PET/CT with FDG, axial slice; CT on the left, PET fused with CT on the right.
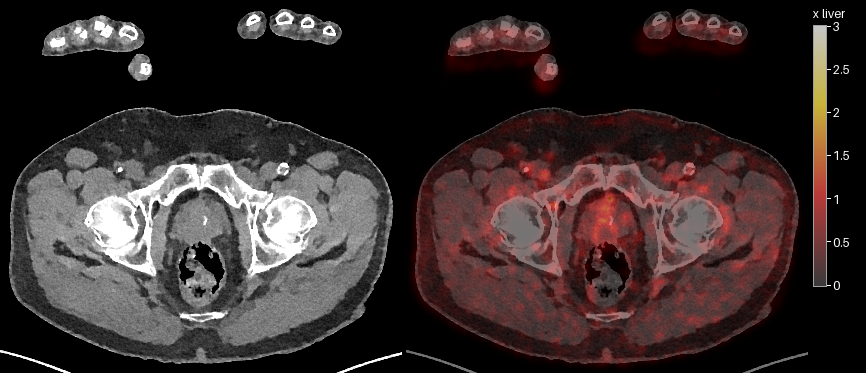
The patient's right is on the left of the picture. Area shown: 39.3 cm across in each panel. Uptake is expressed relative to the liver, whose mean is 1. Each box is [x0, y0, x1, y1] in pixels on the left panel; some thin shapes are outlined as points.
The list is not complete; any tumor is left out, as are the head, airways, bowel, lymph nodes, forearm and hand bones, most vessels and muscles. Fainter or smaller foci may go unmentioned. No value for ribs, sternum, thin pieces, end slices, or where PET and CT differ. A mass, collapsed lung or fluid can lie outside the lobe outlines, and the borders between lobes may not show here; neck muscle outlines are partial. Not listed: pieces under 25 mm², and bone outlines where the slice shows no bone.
Pelvis.
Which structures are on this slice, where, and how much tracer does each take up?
Structures:
Left femoral artery: [277, 162, 288, 174]
Right femoral artery: [114, 162, 122, 171]
Left femoral vein: [260, 162, 276, 180]; mean uptake 0.6 times the liver's
Right femoral vein: [126, 161, 142, 178]; mean uptake 0.7 times the liver's
Left gluteus maximus: [222, 261, 362, 342]; mean uptake 0.3 times the liver's
Right gluteus maximus: [40, 266, 176, 343]; mean uptake 0.3 times the liver's
Left gluteus medius: [316, 246, 353, 275]; mean uptake 0.5 times the liver's
Right gluteus medius: [28, 199, 74, 268]; mean uptake 0.4 times the liver's
Left gluteus minimus: [314, 218, 335, 249]
Right gluteus minimus: outline 63,230 67,230 75,241 91,247 96,255 75,251 66,246 62,240
Left iliopsoas: [283, 167, 319, 194]; mean uptake 0.4 times the liver's
Right iliopsoas: [83, 169, 118, 189]; mean uptake 0.4 times the liver's
Left hip bone: outline 226,163 244,183 272,197 268,207 261,208 255,218 259,233 264,238 297,243 298,246 298,253 294,256 252,277 247,276 252,263 252,238 246,209 233,207 216,191 201,187 204,166; mean uptake 0.3 times the liver's
Right hip bone: outline 183,163 196,168 197,184 181,191 171,204 155,207 149,212 149,257 156,276 134,270 104,253 104,244 122,243 143,230 143,212 139,205 127,200 127,192 146,188 159,180 170,165; mean uptake 0.4 times the liver's
Coccyx or lowest sacrum: [184, 312, 222, 322]
Left femur: [264, 195, 318, 247]; mean uptake 0.1 times the liver's
Right femur: [83, 195, 137, 247]; mean uptake 0.1 times the liver's